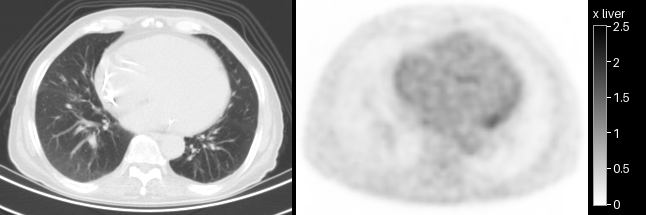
[18F]FDG PET/CT, transverse slice (lung window); left: CT; right: PET, darker meaning more uptake.
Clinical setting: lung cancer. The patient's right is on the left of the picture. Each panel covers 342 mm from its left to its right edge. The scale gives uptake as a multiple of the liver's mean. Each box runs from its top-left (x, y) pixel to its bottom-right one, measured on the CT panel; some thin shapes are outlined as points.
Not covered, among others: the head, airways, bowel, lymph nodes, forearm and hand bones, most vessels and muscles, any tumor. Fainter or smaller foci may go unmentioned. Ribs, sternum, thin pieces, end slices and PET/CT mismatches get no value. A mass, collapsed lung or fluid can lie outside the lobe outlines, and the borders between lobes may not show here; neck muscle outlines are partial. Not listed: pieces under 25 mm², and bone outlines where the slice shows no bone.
Chest.
[{"structure": "lower lobe of the left lung", "location": "(169, 120) to (255, 183)", "uptake": "about 0.2 x liver"}, {"structure": "lower lobe of the right lung", "location": "(35, 89) to (133, 182)", "uptake": "about 0.3 x liver"}, {"structure": "middle lobe of the right lung", "location": "(39, 32) to (122, 101)", "uptake": "about 0.2 x liver"}, {"structure": "upper lobe of the left lung", "location": "outline (195, 34) (209, 34) (217, 38) (244, 66) (257, 93) (258, 114) (255, 128) (219, 119) (231, 97) (230, 80) (217, 53)", "uptake": "about 0.2 x liver"}, {"structure": "heart muscle", "location": "outline (196, 51) (206, 54) (225, 75) (228, 94) (223, 107) (211, 122) (199, 129) (184, 130) (176, 122) (191, 122) (203, 117) (218, 98) (219, 80) (205, 68) (200, 58) (194, 56) (189, 60) (179, 81) (172, 84) (154, 83) (183, 55)", "uptake": "about 0.9 x liver"}, {"structure": "left atrium", "location": "(123, 100) to (174, 129)", "uptake": "about 0.8 x liver"}, {"structure": "right atrium", "location": "(95, 57) to (145, 109)", "uptake": "about 0.9 x liver"}, {"structure": "left ventricle", "location": "(152, 57) to (219, 121)", "uptake": "about 0.8 x liver"}, {"structure": "right ventricle", "location": "(124, 35) to (201, 85)", "uptake": "about 0.8 x liver"}, {"structure": "aorta", "location": "(160, 134) to (184, 157)", "uptake": "about 0.8 x liver"}, {"structure": "left paraspinal muscles", "location": "(148, 181) to (181, 196)", "uptake": "about 0.4 x liver"}, {"structure": "right paraspinal muscles", "location": "(106, 180) to (139, 195)", "uptake": "about 0.4 x liver"}, {"structure": "vertebrae (parts of two levels)", "location": "(129, 136) to (161, 163) and (130, 169) to (161, 184) and (140, 188) to (144, 193)"}, {"structure": "right ribs", "location": "(33, 63) to (46, 89) and (29, 123) to (39, 153) and (66, 180) to (96, 192)"}, {"structure": "left ribs", "location": "(250, 70) to (263, 101) and (244, 132) to (260, 170) and (188, 185) to (215, 193)"}]